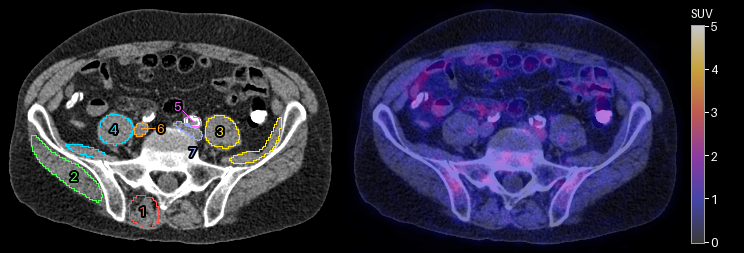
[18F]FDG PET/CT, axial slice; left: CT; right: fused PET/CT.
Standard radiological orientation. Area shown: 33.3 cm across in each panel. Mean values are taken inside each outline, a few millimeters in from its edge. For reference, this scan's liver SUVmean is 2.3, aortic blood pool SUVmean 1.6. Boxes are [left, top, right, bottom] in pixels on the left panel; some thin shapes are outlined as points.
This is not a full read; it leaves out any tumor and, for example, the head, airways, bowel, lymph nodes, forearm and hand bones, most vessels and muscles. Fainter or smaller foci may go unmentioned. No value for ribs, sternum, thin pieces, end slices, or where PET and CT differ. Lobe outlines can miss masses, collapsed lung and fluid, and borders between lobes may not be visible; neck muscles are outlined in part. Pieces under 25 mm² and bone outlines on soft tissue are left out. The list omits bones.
The slice passes through the pelvis.
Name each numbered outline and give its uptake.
1: right paraspinal muscles, mean SUV 0.8
2: right gluteus medius, mean SUV 0.6
3: left psoas and iliacus, mean SUV 0.8
4: right psoas and iliacus, mean SUV 0.9
5: left iliac artery
6: right common iliac vein
7: left iliac vein
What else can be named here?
Right iliac artery: [142, 111, 153, 122]
Left paraspinal muscles: [171, 198, 199, 227]; mean SUV 0.8
Left gluteus medius: outline 299,129 304,131 304,150 298,168 245,207 229,207 237,186 279,157; mean SUV 0.7